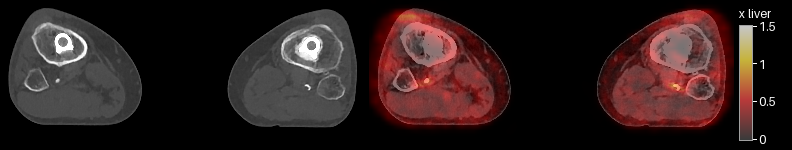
[18F]FDG PET/CT, axial slice (bone window); CT on the left, PET fused with CT on the right.
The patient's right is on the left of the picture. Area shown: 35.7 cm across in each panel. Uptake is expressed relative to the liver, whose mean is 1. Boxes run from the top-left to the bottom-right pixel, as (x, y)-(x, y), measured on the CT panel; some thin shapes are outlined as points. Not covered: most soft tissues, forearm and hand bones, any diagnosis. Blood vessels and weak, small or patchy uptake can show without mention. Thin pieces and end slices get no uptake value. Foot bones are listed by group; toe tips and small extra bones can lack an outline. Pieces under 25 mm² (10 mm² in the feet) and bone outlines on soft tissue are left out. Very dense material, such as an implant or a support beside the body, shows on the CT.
Level of the knees.
The left fibula is at (317, 75)-(344, 99), mean uptake 0.2 times the liver's. Right fibula, (24, 69)-(48, 91), mean uptake 0.2 times the liver's. Left tibia (280, 23)-(344, 74): mean uptake 0.2 times the liver's. The right tibia is at (32, 21)-(87, 65), mean uptake 0.2 times the liver's.